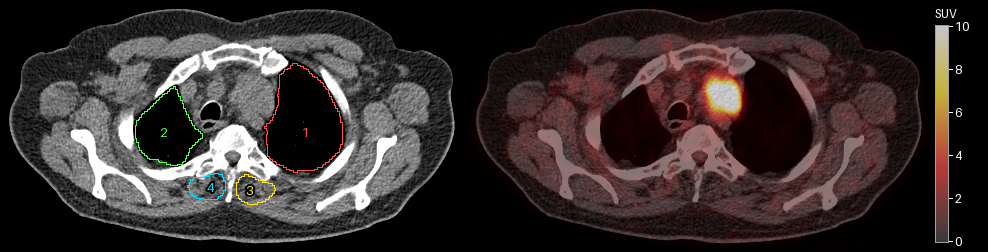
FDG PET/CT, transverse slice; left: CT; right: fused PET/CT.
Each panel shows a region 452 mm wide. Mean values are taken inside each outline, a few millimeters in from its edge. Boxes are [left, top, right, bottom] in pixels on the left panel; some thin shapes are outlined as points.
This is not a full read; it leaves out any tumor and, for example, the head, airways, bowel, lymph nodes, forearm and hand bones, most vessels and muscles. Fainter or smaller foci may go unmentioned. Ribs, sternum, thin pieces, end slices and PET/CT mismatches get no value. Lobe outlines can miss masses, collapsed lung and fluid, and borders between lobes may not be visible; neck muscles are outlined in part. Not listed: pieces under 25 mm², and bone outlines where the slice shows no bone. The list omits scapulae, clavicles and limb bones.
Thoracic level.
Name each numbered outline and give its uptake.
1: left upper lobe, SUVmean about 0.4
2: right upper lobe, SUVmean about 0.5
3: left deep back muscles, SUVmean about 0.6
4: right deep back muscles, SUVmean about 0.8
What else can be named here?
Sternum: [203, 43, 263, 67]
Vertebrae (parts of two levels): [214, 125, 250, 149] and [237, 150, 269, 180] and [196, 153, 226, 178] and [225, 176, 233, 201]; SUVmean about 1.0
Right ribs: outline 189,59 192,60 191,65 194,70 182,82 169,85 155,96 158,89 166,84 173,71 and [119, 119, 132, 148] and outline 211,142 214,144 212,155 202,161 191,175 156,178 144,170 163,171 181,166 206,153
Left ribs: [277, 56, 286, 70] and outline 323,71 345,97 349,113 344,113 341,110 341,106 333,96 332,91 327,87 and outline 254,143 259,151 277,166 278,171 276,173 271,174 262,163 252,157 251,148 and outline 352,143 351,150 339,169 322,181 313,181 322,176 327,168 344,152 344,149
There is a focus of increased uptake in the chest, left of the midline, next to the left upper lobe (peak over SUV 10, where the scale ends), at [235, 72, 276, 120].